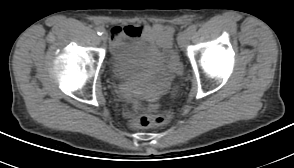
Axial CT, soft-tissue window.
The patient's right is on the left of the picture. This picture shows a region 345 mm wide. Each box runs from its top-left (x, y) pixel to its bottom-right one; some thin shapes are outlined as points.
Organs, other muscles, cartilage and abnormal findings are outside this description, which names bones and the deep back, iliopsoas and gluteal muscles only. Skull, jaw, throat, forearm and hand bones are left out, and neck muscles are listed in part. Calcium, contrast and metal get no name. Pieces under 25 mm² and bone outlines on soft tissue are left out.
Pelvic level.
[{"structure": "left ilium and acetabulum", "location": "(188, 32) to (233, 97)"}, {"structure": "right ilium and acetabulum", "location": "(60, 42) to (104, 105)"}, {"structure": "coccyx or lowest sacrum", "location": "(132, 132) to (167, 144)"}, {"structure": "right femur", "location": "(53, 54) to (84, 82)"}, {"structure": "left gluteus maximus", "location": "outline (267, 84) (259, 109) (254, 114) (223, 123) (188, 140) (168, 139) (194, 116)"}, {"structure": "right gluteus maximus", "location": "outline (24, 92) (58, 102) (96, 118) (121, 135) (126, 140) (126, 145) (121, 146) (77, 131) (52, 127) (36, 120) (27, 109)"}, {"structure": "left gluteus medius", "location": "(234, 27) to (273, 91)"}, {"structure": "right gluteus medius", "location": "(13, 41) to (42, 95)"}, {"structure": "left gluteus minimus", "location": "outline (243, 28) (248, 30) (251, 55) (240, 79) (229, 88) (223, 89) (233, 71) (240, 47) (239, 33)"}, {"structure": "right gluteus minimus", "location": "outline (39, 44) (41, 44) (48, 74) (59, 91) (46, 85) (37, 74) (35, 57)"}, {"structure": "left iliopsoas", "location": "(193, 15) to (234, 41)"}, {"structure": "right iliopsoas", "location": "(53, 18) to (96, 45)"}]